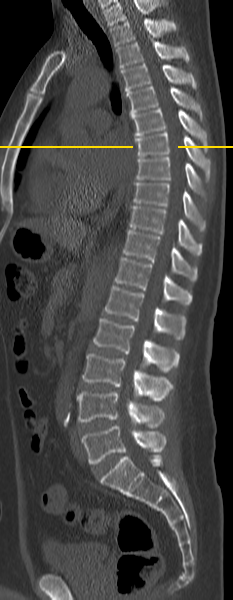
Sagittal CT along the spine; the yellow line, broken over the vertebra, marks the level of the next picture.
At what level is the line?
Level: T7.
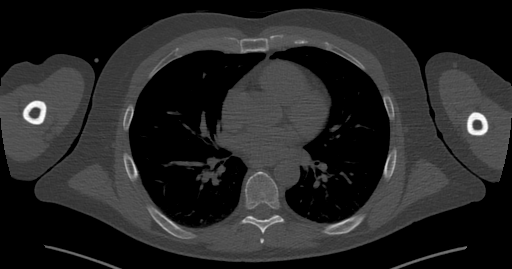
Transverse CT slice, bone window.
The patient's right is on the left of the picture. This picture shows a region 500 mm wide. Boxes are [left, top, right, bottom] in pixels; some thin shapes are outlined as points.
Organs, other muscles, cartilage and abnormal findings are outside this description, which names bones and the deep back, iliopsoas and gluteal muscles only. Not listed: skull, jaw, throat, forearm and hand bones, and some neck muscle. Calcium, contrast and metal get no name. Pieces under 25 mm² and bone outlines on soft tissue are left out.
[{"structure": "T7 vertebra", "location": "[244, 172, 279, 208] and [241, 215, 282, 233]"}, {"structure": "left 4th rib", "location": "[332, 46, 364, 68]"}, {"structure": "left 5th rib", "location": "[383, 95, 393, 117]"}, {"structure": "left 6th rib", "location": "[385, 147, 396, 177]"}, {"structure": "left 7th rib", "location": "[322, 214, 365, 234]"}, {"structure": "right 4th rib", "location": "[149, 47, 180, 77]"}, {"structure": "right 5th rib", "location": "[123, 104, 133, 128]"}, {"structure": "right 6th rib", "location": "[123, 154, 136, 179]"}, {"structure": "right 7th rib", "location": "outline 147,206 154,207 181,231 190,232 194,236 178,237 164,230 149,213"}, {"structure": "sternum", "location": "[238, 38, 269, 52]"}, {"structure": "left humerus", "location": "[466, 112, 488, 136]"}, {"structure": "right humerus", "location": "[22, 100, 47, 124]"}, {"structure": "left deep back muscles", "location": "[268, 226, 310, 245]"}, {"structure": "right deep back muscles", "location": "[217, 226, 257, 246]"}]